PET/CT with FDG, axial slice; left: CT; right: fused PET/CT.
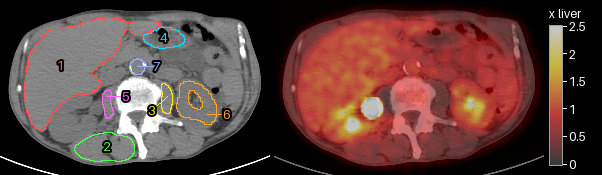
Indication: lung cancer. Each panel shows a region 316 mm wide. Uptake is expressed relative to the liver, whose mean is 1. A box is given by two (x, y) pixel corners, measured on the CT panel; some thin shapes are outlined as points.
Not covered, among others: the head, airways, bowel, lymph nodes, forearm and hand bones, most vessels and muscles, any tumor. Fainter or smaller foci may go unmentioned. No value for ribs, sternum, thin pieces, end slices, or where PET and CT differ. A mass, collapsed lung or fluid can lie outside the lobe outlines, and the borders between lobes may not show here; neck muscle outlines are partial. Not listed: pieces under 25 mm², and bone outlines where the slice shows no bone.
The slice passes through the abdomen.
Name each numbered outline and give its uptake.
1: liver, mean uptake on this slice 1.0 times the whole liver's mean
2: right deep back muscles, mean uptake 0.6 times the liver's
3: left psoas, mean uptake 0.3 times the liver's
4: stomach, mean uptake 0.4 times the liver's
5: right psoas
6: left kidney, mean uptake 1.3 times the liver's
7: aorta, mean uptake 0.9 times the liver's
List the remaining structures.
Right kidney: (49, 95)-(91, 140) and (83, 117)-(94, 125); mean uptake 1.4 times the liver's
Pancreas: (116, 47)-(132, 60)
Spleen: (224, 68)-(242, 105); mean uptake 0.9 times the liver's
Inferior vena cava: (107, 67)-(125, 82)
Left deep back muscles: (147, 126)-(198, 157); mean uptake 0.4 times the liver's
Vertebrae (parts of two levels): (117, 79)-(181, 133) and (142, 122)-(151, 132) and outline (129, 123) (140, 134) (142, 144) (146, 150) (144, 157) (139, 155) (139, 147) (134, 135) (124, 131); mean uptake 0.7 times the liver's
Left rib: (241, 49)-(244, 56)
On PET there is increased uptake at (192, 98)-(202, 108), in or next to the left kidney (peak above 2.5 times the liver's mean, the top of the scale). On PET there is increased uptake at (65, 112)-(70, 116), (71, 118)-(85, 131) and (87, 97)-(108, 118), in or next to the right kidney (brightest of these: peak above 2.5 times the liver's mean, the top of the scale).